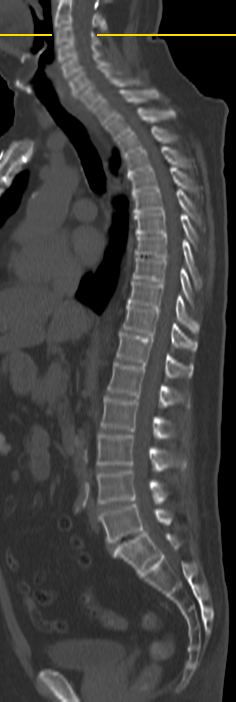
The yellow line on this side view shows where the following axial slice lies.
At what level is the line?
Level: C3.
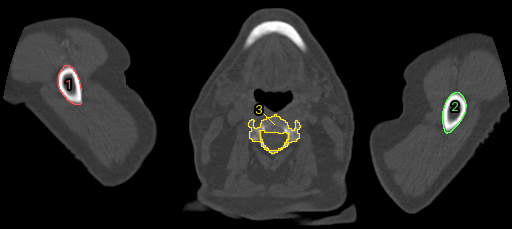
CT, axial slice, bone window.
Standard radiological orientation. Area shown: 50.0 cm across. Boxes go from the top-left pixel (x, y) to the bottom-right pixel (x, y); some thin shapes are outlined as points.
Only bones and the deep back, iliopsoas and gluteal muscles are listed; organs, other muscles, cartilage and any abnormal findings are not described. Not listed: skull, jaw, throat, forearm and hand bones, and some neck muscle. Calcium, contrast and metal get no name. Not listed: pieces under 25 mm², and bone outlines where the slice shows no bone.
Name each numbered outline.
1: right humerus
2: left humerus
3: C3